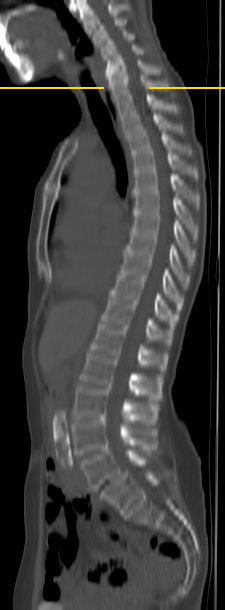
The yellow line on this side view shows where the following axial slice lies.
The line runs through the body of C7.
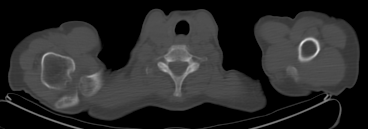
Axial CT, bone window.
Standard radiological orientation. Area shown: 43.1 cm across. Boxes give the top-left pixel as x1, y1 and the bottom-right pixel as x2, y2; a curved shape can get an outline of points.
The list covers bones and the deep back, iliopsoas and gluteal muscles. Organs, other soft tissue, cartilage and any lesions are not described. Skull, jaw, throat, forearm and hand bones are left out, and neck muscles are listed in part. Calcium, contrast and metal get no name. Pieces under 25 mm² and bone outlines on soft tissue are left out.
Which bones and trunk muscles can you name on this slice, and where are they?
The C7 vertebra is at outline 180,45 190,54 206,59 183,78 180,95 175,95 174,80 160,69 156,59 166,54 172,46. Part of T1: x1=146 y1=67 x2=151 y2=73. Right clavicle at x1=79 y1=74 x2=99 y2=94. The left humerus is at x1=298 y1=36 x2=320 y2=62. The right humerus is at x1=41 y1=51 x2=74 y2=88. Left scapula: x1=290 y1=68 x2=295 y2=74. Right scapula: x1=56 y1=92 x2=77 y2=106. Left deep back muscles: x1=184 y1=74 x2=204 y2=93. Right deep back muscles at x1=149 y1=73 x2=170 y2=93.